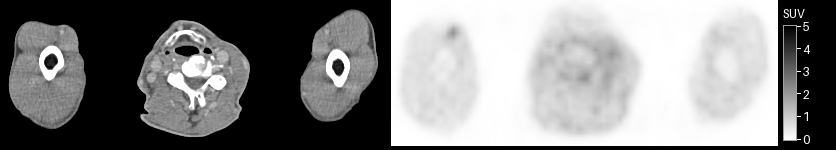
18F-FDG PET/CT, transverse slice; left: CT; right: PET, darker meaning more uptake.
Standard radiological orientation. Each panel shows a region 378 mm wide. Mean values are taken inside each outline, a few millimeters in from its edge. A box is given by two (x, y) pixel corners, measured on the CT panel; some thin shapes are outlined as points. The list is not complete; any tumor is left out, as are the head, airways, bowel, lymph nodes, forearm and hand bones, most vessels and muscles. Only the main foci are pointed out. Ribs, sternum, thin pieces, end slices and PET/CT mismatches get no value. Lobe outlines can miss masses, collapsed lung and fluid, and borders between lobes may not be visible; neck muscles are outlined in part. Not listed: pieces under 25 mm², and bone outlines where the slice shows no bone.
Middle of the neck.
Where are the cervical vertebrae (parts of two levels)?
At (187, 57)-(203, 72) and (182, 63)-(198, 76) and (202, 63)-(212, 76) and (170, 73)-(181, 79) and (205, 75)-(224, 88) and outline (168, 77) (180, 78) (188, 89) (203, 93) (203, 105) (195, 96) (194, 108) (190, 108) (188, 106) (190, 105) (188, 93) (168, 82).
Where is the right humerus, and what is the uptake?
At (39, 45)-(63, 79); mean SUV 0.4.
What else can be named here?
Left humerus: (326, 49)-(349, 87); mean SUV 0.3